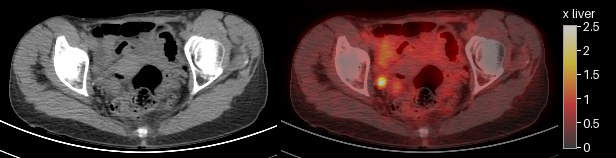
PET/CT with FDG, axial view; left: CT; right: fused PET/CT.
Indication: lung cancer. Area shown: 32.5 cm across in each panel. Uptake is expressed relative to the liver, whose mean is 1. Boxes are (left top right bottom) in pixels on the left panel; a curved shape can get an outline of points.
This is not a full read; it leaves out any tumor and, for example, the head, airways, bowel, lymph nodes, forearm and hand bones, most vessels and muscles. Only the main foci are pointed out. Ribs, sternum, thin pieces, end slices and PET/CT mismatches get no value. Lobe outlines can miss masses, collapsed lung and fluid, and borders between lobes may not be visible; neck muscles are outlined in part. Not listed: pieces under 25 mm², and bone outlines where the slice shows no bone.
Pelvis.
Anatomy and uptake:
Left external iliac or femoral artery: (186 23 192 30)
Right external iliac or femoral artery: (81 33 86 37)
Left external iliac or femoral vein: (181 30 189 39)
Right external iliac or femoral vein: (88 37 94 49)
Left gluteus maximus: outline 243,75 248,76 246,85 220,113 179,131 165,132 162,129 168,120 197,98; mean uptake 0.3 times the liver's
Right gluteus maximus: outline 24,86 61,94 122,125 125,133 114,133 46,113 26,99; mean uptake 0.3 times the liver's
Left gluteus medius: (244 33 252 45)
Right gluteus medius: (14 33 41 88); mean uptake 0.3 times the liver's
Left gluteus minimus: (229 27 240 69)
Right gluteus minimus: (39 33 61 85); mean uptake 0.4 times the liver's
Left iliopsoas: (190 13 216 35); mean uptake 0.3 times the liver's
Right iliopsoas: (54 22 85 49); mean uptake 0.4 times the liver's
Left hip bone around the acetabulum: (185 36 221 94); mean uptake 0.4 times the liver's
Right ilium and acetabulum: (54 36 88 95); mean uptake 0.4 times the liver's
Coccyx or lowest sacrum: (137 127 146 136)
Left femur: (195 38 224 70); mean uptake 0.1 times the liver's